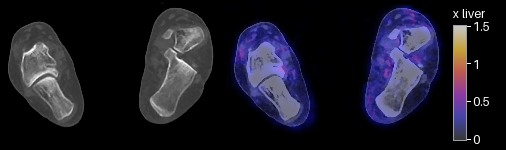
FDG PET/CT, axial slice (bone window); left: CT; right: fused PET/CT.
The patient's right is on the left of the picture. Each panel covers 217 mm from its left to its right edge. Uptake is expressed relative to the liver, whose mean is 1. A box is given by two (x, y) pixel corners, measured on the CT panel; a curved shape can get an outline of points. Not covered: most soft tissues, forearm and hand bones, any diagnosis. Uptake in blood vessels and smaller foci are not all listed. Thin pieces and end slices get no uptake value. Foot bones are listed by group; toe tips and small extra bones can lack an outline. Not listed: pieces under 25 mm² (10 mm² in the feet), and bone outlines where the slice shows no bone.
Ankle or foot level.
| Structure | Location | Uptake |
|---|---|---|
| left tarsal bones | (150, 25)-(203, 116) | mean uptake 0.1 times the liver's |
| right tarsal bones | (21, 42)-(74, 119) | mean uptake 0.1 times the liver's |